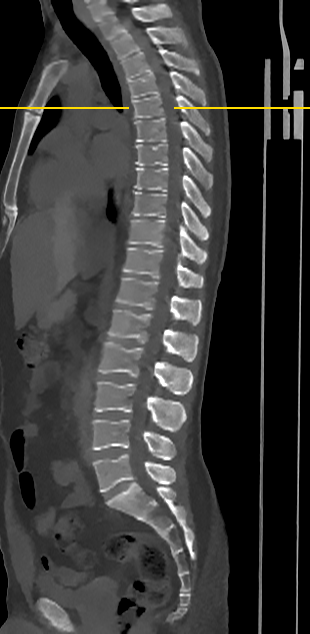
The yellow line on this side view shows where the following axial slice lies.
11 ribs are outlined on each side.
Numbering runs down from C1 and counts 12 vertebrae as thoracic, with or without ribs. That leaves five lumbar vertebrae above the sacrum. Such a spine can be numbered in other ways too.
The slice is at T5.
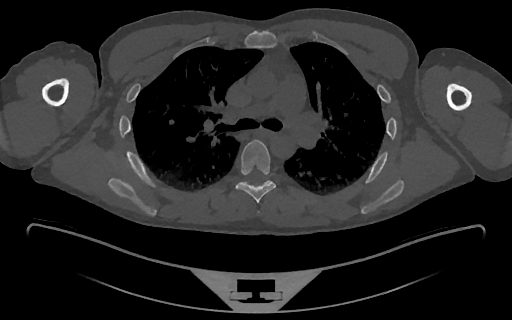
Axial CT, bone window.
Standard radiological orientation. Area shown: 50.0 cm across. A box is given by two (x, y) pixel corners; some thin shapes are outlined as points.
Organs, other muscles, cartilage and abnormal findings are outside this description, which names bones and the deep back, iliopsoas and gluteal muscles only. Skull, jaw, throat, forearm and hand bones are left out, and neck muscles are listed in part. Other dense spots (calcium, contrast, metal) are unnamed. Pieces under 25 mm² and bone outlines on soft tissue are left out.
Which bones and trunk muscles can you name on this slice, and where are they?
Labeled structures:
T5 vertebra: (241, 139)-(269, 174) and (236, 182)-(275, 203)
Left 2nd rib: (314, 31)-(347, 53)
Left 3rd rib: (377, 84)-(390, 101)
Left 4th rib: (386, 117)-(396, 138)
Left 5th rib: (366, 151)-(387, 183)
Right 2nd rib: (174, 37)-(213, 58)
Right 3rd rib: (126, 84)-(140, 101)
Right 4th rib: (120, 116)-(130, 136)
Right 5th rib: (126, 151)-(154, 186)
Sternum: (245, 31)-(277, 48)
Left humerus: (447, 83)-(472, 111)
Right humerus: (41, 78)-(68, 106)
Left scapula: outline (398, 181) (403, 181) (404, 186) (397, 197) (379, 204) (377, 208) (370, 211) (362, 211) (365, 205) (380, 198) (391, 185)
Right scapula: outline (110, 178) (126, 182) (144, 204) (155, 210) (154, 214) (147, 214) (134, 201) (116, 194) (109, 186)
Left deep back muscles: (263, 191)-(300, 217)
Right deep back muscles: (214, 191)-(253, 215)